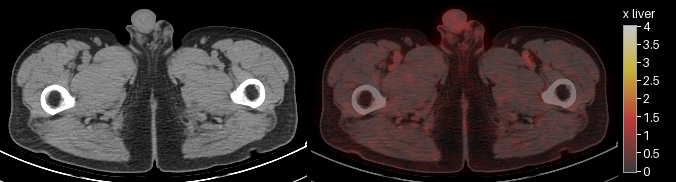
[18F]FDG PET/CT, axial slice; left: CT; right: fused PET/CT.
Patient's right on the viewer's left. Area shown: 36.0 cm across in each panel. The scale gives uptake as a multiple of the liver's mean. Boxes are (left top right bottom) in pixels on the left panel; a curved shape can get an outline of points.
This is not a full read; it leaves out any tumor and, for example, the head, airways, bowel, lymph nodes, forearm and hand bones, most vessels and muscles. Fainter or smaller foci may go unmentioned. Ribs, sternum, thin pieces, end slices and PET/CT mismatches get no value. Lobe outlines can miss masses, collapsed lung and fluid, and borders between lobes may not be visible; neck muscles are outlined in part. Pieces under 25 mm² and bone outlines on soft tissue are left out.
Level of the upper thighs, below the pelvic bones.
Left gluteus maximus (185 115 270 156): mean uptake 0.3 times the liver's. The right gluteus maximus is at (37 119 125 159), mean uptake 0.3 times the liver's. The left femur is at (231 78 264 107), mean uptake 0.2 times the liver's. Right femur (41 85 75 114): mean uptake 0.2 times the liver's.